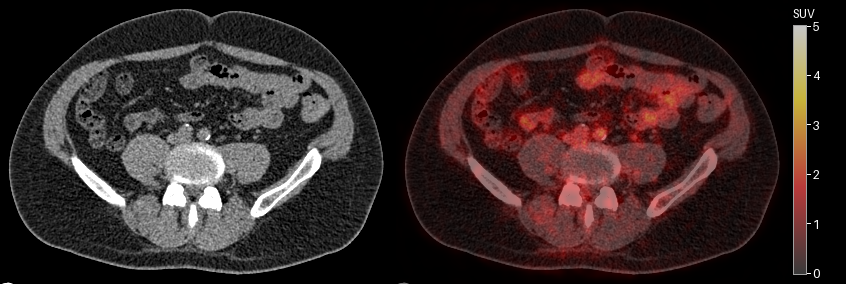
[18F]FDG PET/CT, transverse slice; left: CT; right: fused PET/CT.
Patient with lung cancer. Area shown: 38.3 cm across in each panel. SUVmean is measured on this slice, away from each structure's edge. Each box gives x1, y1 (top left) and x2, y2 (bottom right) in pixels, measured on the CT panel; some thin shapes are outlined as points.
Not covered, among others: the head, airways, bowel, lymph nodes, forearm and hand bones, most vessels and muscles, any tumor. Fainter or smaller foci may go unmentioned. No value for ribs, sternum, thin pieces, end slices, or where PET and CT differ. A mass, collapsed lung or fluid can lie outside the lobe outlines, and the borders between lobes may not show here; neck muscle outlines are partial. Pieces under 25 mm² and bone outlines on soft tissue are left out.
Lower abdomen, at the iliac crests.
Anatomy and uptake:
- Left common iliac artery: x1=198 y1=128 x2=211 y2=140
- Right common iliac artery: x1=178 y1=124 x2=192 y2=137
- Right common iliac vein: x1=169 y1=133 x2=182 y2=143
- Left paraspinal muscles: x1=200 y1=202 x2=249 y2=248; mean SUV 0.6
- Right paraspinal muscles: x1=124 y1=198 x2=185 y2=244; mean SUV 0.9
- Left psoas muscle: x1=224 y1=142 x2=266 y2=180; mean SUV 0.7
- Right psoas muscle: x1=123 y1=135 x2=166 y2=181; mean SUV 0.7
- Left iliac bone: outline 314,147 320,155 316,171 283,195 268,211 253,218 250,210 255,201 288,181; mean SUV 0.8
- Right iliac bone: outline 72,155 109,185 123,199 125,206 109,203 96,194 75,171 70,160; mean SUV 0.6
- Vertebrae (parts of two levels): x1=215 y1=155 x2=223 y2=172 and x1=175 y1=176 x2=189 y2=183 and x1=163 y1=182 x2=182 y2=203 and x1=204 y1=187 x2=222 y2=209 and x1=169 y1=193 x2=185 y2=204 and x1=200 y1=195 x2=216 y2=207 and x1=190 y1=205 x2=196 y2=224